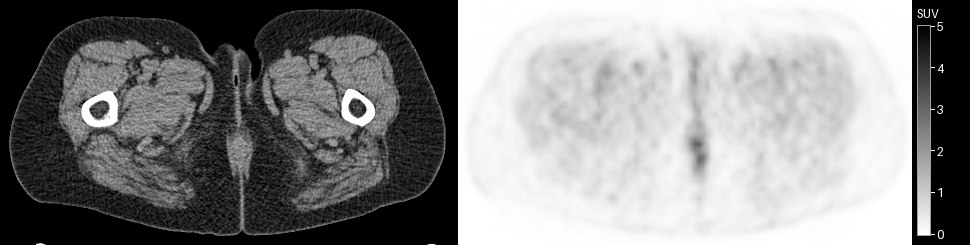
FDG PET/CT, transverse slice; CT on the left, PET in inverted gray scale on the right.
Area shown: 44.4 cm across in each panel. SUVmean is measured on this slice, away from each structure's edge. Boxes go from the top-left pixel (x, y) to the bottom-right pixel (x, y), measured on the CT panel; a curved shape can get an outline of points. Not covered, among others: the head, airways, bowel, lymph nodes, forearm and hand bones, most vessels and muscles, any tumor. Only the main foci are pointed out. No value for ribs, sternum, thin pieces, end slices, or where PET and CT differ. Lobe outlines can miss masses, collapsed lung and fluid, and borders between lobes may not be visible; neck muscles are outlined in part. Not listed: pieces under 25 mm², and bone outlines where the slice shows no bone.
Upper thighs.
Anatomy and uptake:
Left gluteus maximus: (305, 142) to (381, 202); SUVmean about 0.6
Right gluteus maximus: (84, 139) to (188, 204); SUVmean about 0.5
Left femur: (342, 89) to (374, 125); SUVmean about 0.9
Right femur: (81, 91) to (117, 126); SUVmean about 1.0